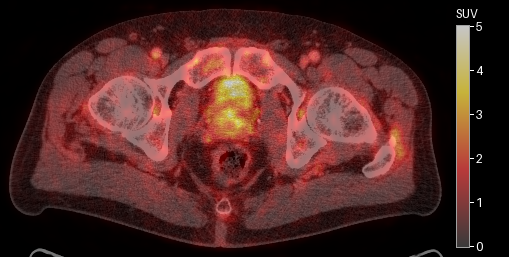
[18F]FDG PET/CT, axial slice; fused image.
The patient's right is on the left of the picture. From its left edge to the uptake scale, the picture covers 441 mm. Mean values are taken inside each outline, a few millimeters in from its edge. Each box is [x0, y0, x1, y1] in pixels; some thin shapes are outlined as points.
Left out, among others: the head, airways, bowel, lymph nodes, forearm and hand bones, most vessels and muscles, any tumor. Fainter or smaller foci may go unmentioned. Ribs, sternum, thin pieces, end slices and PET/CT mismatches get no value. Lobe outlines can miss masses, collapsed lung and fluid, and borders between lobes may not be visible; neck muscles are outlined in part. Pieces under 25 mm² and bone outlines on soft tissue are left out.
Pelvis.
Urinary bladder [213, 78, 252, 109]: peak above SUV 5, the top of the scale. Left femoral artery: [310, 50, 319, 61]. The right femoral artery is at [151, 47, 161, 57]. The left femoral vein is at [299, 55, 309, 66]. The right femoral vein is at [160, 53, 169, 63]. The left gluteus maximus is at [246, 172, 410, 228], SUVmean 0.6. Right gluteus maximus [43, 155, 201, 225]: SUVmean 0.7. Right gluteus medius [46, 92, 73, 154]: SUVmean 1.1. The right gluteus minimus is at [69, 109, 84, 137]. Left iliopsoas [314, 55, 364, 95]: SUVmean 0.9. The right iliopsoas is at [108, 45, 153, 71], SUVmean 0.8. The left acetabulum, ischium and pubic bone are at outline 242,47 255,47 269,53 296,85 299,94 304,95 295,114 299,118 304,116 306,121 309,119 326,136 326,143 301,168 291,168 286,161 286,132 288,116 294,108 293,93 285,84 260,89 252,81 234,75 234,55, SUVmean 1.4. The right acetabulum, ischium and pubic bone are at outline 210,47 224,47 230,53 229,74 219,75 201,88 194,88 182,80 173,85 167,98 170,110 167,154 162,160 151,160 123,135 125,130 144,124 162,109 159,96 153,94 145,79 172,75 199,50, SUVmean 1.4. The coccyx or lowest sacrum is at [217, 198, 230, 214]. Left femur, [305, 86, 395, 177], SUVmean 0.8. Right femur [88, 75, 155, 133]: SUVmean 0.8.